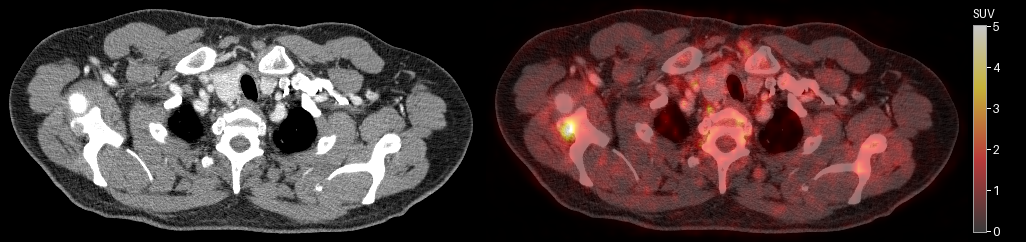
PET/CT with FDG, transverse slice; CT on the left, PET fused with CT on the right.
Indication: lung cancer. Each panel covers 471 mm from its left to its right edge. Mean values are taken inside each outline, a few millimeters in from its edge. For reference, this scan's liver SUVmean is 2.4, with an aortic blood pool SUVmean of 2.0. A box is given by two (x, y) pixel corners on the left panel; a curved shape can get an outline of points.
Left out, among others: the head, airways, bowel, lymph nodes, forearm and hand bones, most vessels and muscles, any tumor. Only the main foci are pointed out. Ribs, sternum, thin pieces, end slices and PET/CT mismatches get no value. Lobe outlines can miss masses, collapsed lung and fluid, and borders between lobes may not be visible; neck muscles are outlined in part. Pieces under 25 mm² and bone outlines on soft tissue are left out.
The slice passes through the thoracic inlet.
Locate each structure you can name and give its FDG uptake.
| Structure | Location | Uptake |
|---|---|---|
| left upper lobe | (273, 107)-(317, 152) | SUVmean 0.5, well below the liver |
| right upper lobe | (170, 107)-(200, 137) | - |
| left thyroid lobe | (253, 73)-(275, 95) | - |
| right thyroid lobe | (212, 63)-(248, 101) | SUVmean 1.3, below the liver |
| left deep back muscles | (243, 160)-(277, 193) | SUVmean 0.5 |
| right deep back muscles | (198, 155)-(231, 189) | SUVmean 0.8 |
| left clavicle | (259, 47)-(295, 73) | SUVmean 1.4 |
| right clavicle | (174, 47)-(217, 73) | SUVmean 1.3 |
| right humerus | (66, 90)-(92, 116) | - |
| left scapula | outline (387, 133) (399, 137) (400, 147) (384, 158) (383, 178) (373, 200) (364, 203) (372, 183) (368, 172) (344, 171) (332, 175) (343, 167) (367, 160) (377, 142) | SUVmean 1.8 |
| right scapula | outline (93, 106) (98, 108) (102, 120) (124, 137) (118, 146) (104, 144) (97, 152) (97, 165) (105, 185) (94, 181) (92, 169) (83, 155) (89, 141) (87, 135) (75, 130) (70, 122) (71, 117) (81, 116) | SUVmean 1.4 away from the focus |
| vertebrae (parts of three levels) | (224, 109)-(258, 121) and outline (227, 126) (255, 128) (258, 148) (263, 151) (241, 166) (236, 193) (231, 162) (226, 154) (216, 150) and (202, 157)-(212, 165) | - |
| right ribs | (164, 95)-(180, 108) and (211, 120)-(221, 133) and (149, 123)-(163, 140) | - |
| left ribs | (302, 95)-(320, 116) and (261, 125)-(265, 135) and (315, 135)-(334, 153) | - |
There is a focus of increased uptake at the edge of the right scapula (peak above SUV 5, the top of the scale), at (76, 124)-(86, 138).